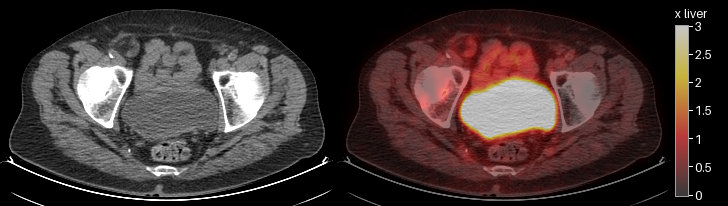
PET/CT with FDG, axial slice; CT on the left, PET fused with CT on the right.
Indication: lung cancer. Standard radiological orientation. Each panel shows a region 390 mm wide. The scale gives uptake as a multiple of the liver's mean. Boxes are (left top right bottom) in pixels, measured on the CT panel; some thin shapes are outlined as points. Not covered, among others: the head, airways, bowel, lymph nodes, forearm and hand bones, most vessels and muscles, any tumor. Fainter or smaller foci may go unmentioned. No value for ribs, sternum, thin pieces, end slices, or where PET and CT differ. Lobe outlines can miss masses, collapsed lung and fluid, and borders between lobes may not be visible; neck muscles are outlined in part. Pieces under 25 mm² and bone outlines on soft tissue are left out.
Pelvis.
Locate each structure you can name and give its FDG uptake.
Bladder, (123 83 212 126), peak above the display maximum of 3 x liver. The left external iliac or femoral artery is at (227 52 236 60). Right external iliac or femoral artery: (109 50 117 58). The left external iliac or femoral vein is at (216 57 227 69). Right external iliac or femoral vein at (115 55 124 65). Left gluteus maximus outline 296,124 297,132 264,156 218,174 204,176 196,173 204,163 248,138 274,133: about 0.3 x liver. The right gluteus maximus is at outline 47,121 57,122 80,132 100,148 138,166 143,171 143,176 131,179 106,173 69,156 53,142, about 0.3 x liver. The left gluteus medius is at (267 69 302 130), about 0.3 x liver. The right gluteus medius is at (32 61 65 121), about 0.4 x liver. Left gluteus minimus outline 275,66 282,72 281,95 273,109 263,119 255,122 270,94: about 0.3 x liver. Right gluteus minimus, (58 66 86 116), about 0.4 x liver. The left iliopsoas muscle is at (230 52 261 71), about 0.3 x liver. Right iliopsoas muscle, (78 44 111 66), about 0.5 x liver. Left iliac bone and acetabulum (213 71 263 131): about 0.2 x liver. The right iliac bone and acetabulum are at (79 66 130 127), about 0.7 x liver. Coccyx or lowest sacrum: (147 166 181 175). The left femur is at (239 83 261 101). Right femur: (89 79 107 92).
On PET there is increased uptake at (124 78 218 138), in or next to the bladder (peak above the display maximum of 3 x liver).